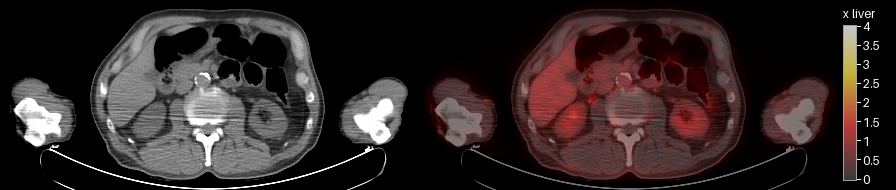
18F-FDG PET/CT, transverse slice; left: CT; right: fused PET/CT.
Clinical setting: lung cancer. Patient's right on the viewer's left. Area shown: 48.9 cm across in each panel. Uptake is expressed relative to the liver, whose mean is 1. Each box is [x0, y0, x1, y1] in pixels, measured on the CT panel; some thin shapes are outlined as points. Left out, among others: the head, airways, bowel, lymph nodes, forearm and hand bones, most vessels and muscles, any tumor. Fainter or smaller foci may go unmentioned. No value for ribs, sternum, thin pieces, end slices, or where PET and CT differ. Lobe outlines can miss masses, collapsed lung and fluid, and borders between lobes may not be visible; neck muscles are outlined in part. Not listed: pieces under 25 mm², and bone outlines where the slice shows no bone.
Abdomen.
| Structure | Location | Uptake |
|---|---|---|
| gallbladder | [144, 70, 159, 84] | - |
| left kidney | [248, 99, 287, 136] | mean uptake 1.0 times the liver's |
| right kidney | [134, 103, 165, 136] | mean uptake 1.1 times the liver's |
| liver | [107, 38, 155, 125] and [169, 25, 189, 33] | here 1.0 times the whole liver's mean |
| pancreas | [172, 63, 197, 78] | mean uptake 0.7 times the liver's |
| stomach | [206, 23, 239, 48] | - |
| aorta | [194, 72, 210, 87] | - |
| inferior vena cava | [176, 79, 192, 93] | - |
| left deep back muscles | [213, 139, 268, 171] | mean uptake 0.3 times the liver's |
| right deep back muscles | [142, 141, 203, 172] | mean uptake 0.3 times the liver's |
| left psoas | [229, 99, 243, 131] | mean uptake 0.2 times the liver's |
| right psoas | [170, 101, 183, 133] | mean uptake 0.3 times the liver's |
| left humerus | [354, 98, 395, 131] | - |
| right humerus | [15, 98, 60, 135] | mean uptake 0.1 times the liver's |
| vertebrae (parts of two levels) | [189, 118, 218, 124] and [217, 129, 222, 134] and outline 198,134 206,137 216,134 218,137 210,146 208,165 206,164 205,146 197,139 | - |
| right ribs | [101, 87, 105, 94] and [107, 120, 113, 131] | - |
| left ribs | [308, 94, 313, 102] and [307, 120, 312, 128] | - |